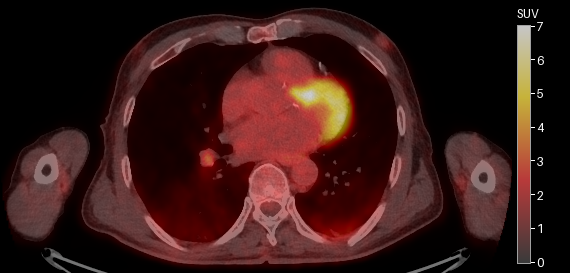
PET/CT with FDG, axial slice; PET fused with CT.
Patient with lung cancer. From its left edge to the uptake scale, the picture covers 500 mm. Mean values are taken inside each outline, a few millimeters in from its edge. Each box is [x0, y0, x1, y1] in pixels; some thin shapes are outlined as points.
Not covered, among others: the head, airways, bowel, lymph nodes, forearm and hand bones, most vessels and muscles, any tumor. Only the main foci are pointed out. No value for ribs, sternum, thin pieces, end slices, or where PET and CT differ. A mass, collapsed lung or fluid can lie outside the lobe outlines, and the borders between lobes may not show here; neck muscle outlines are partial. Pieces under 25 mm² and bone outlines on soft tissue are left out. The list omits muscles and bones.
Chest.
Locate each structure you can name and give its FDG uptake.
Anatomy and uptake:
- Lower lobe of the left lung: [295, 145, 390, 234]; mean SUV 1.1
- Lower lobe of the right lung: [141, 158, 253, 241] and [221, 145, 231, 154]; mean SUV 1.2
- Middle lobe of the right lung: [184, 87, 225, 163] and [235, 44, 265, 67]; mean SUV 0.8
- Upper lobe of the left lung: outline 314,35 334,36 344,41 384,76 396,110 396,144 390,169 368,158 340,154 328,146 350,126 353,107 349,88 327,64 307,50 277,43 283,39; mean SUV 0.5
- Upper lobe of the right lung: [127, 44, 248, 197]; mean SUV 0.4
- Heart muscle: [291, 78, 348, 134]; mean SUV 5.3
- Left atrium: [237, 110, 316, 157]; mean SUV 2.0
- Right atrium: [221, 76, 243, 117]; mean SUV 1.9
- Left ventricle: [288, 94, 331, 124]
- Right ventricle: [264, 48, 313, 86]; mean SUV 1.9
- Aorta: [243, 78, 277, 112] and [292, 158, 317, 186]; mean SUV 2.1